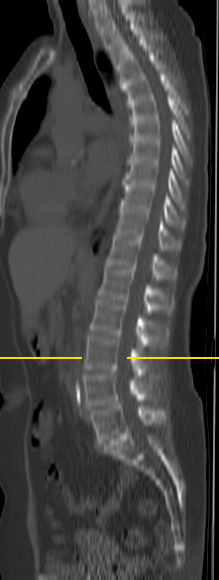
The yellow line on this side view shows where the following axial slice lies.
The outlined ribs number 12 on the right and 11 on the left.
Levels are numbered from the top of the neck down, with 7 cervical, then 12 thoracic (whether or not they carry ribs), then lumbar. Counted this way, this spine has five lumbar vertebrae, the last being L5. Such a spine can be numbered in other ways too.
The slice is at L3.
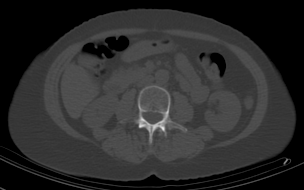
Transverse CT slice, bone window.
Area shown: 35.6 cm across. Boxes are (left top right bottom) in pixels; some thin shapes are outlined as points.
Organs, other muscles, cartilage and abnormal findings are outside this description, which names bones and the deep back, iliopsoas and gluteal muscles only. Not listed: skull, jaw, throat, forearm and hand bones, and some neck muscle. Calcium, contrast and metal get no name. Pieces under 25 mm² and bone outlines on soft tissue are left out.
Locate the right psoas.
At (116 91 134 118).
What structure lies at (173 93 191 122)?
Left psoas.
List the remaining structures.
Right deep back muscles: (104 128 147 161)
Left deep back muscles: (155 132 201 160)
L3 vertebra: outline 150,86 162,88 168,93 167,115 172,122 185,128 185,131 173,127 167,128 165,133 157,127 149,141 148,129 139,127 134,120 140,113 140,93